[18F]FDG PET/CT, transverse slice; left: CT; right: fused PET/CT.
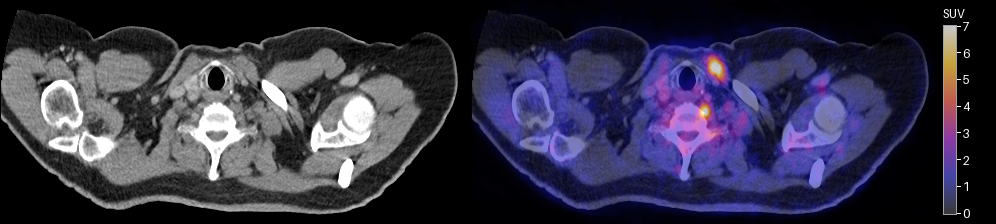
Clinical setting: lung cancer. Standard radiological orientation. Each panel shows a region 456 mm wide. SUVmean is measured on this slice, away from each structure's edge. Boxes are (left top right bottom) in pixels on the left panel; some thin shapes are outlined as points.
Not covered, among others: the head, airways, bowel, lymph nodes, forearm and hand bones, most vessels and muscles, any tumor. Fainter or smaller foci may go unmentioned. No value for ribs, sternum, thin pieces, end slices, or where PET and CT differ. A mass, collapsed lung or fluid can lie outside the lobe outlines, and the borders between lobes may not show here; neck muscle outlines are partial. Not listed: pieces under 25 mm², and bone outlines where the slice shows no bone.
Lower neck.
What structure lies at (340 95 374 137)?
Left humerus, mean SUV 0.8.
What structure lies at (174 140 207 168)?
Right paraspinal muscles (part), mean SUV 1.4.
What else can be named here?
Left paraspinal muscles (part): (221 144 250 174); mean SUV 1.5
Cervical vertebrae (parts of two levels): (204 103 231 116) and outline 206,115 208,121 228,120 231,115 235,129 252,126 256,129 256,133 244,134 223,147 217,160 216,179 209,177 212,155 206,144 188,131 178,129 181,124 197,129 201,117; mean SUV 2.6
Left scapula: (311 120 366 150) and (339 159 353 186); mean SUV 1.8
Right lobe of the thyroid: (184 75 198 92)
Right scapula: (50 128 82 151); mean SUV 1.2
Right clavicle: (78 132 113 160); mean SUV 1.2
Left clavicle: (263 81 287 111); mean SUV 0.8
Right humerus: (41 80 82 128); mean SUV 1.1
A focus of increased uptake lies in the lower neck, left of the midline, in front of the spine, at (237 58 251 78); peak above the display maximum of SUV 7. A focus of increased uptake lies in the lower neck, left of the midline, next to the spine, at (229 105 238 118); peak above the display maximum of SUV 7. Uptake next to a vertebra can come from degenerative change or muscle, though infection, inflammation or a tumor can look alike.